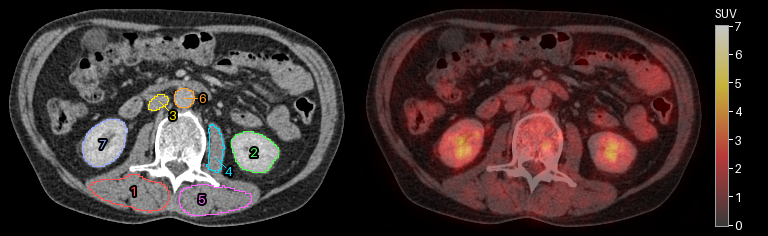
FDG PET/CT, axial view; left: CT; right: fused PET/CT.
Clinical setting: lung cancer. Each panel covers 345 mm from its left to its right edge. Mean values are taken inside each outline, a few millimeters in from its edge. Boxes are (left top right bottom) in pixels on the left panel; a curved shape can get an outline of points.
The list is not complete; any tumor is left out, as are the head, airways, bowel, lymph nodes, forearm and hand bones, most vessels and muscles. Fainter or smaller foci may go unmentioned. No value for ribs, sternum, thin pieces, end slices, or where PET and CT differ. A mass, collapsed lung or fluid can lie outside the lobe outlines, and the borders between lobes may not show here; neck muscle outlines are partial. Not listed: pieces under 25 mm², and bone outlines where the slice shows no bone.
Abdomen.
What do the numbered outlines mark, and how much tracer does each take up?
1: right deep back muscles, SUVmean about 0.9
2: left kidney, SUVmean about 2.5
3: inferior vena cava, SUVmean about 1.4
4: left psoas, SUVmean about 1.2
5: left deep back muscles, SUVmean about 1.1
6: aorta, SUVmean about 1.6
7: right kidney, SUVmean about 2.7
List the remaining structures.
Right psoas: (131 125 150 160); SUVmean about 0.9
Vertebra: (131 113 218 190); SUVmean about 2.1
On PET there is increased uptake at (250 145 258 157), in or next to the left kidney (peak SUV 4.4 in this picture). On PET there is increased uptake at (102 139 106 144) and (102 148 106 155), in or next to the right kidney (highest among them: peak SUV 4.3 in this picture).